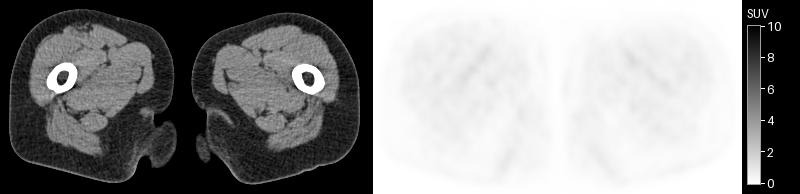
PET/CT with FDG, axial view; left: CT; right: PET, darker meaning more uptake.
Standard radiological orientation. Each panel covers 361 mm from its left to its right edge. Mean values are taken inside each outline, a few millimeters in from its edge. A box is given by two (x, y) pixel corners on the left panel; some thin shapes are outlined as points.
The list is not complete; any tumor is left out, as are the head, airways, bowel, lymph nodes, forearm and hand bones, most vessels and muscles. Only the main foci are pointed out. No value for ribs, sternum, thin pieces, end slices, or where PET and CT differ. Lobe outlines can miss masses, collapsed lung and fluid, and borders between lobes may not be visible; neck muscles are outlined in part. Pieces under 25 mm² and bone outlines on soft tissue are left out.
Level of the upper thighs, below the pelvic bones.
Left gluteus maximus, (274, 106)-(320, 145), SUVmean about 0.5. The right gluteus maximus is at (50, 111)-(96, 150), SUVmean about 0.5. Left femur, (292, 64)-(324, 93), SUVmean about 0.7. The right femur is at (47, 62)-(76, 93), SUVmean about 0.7.